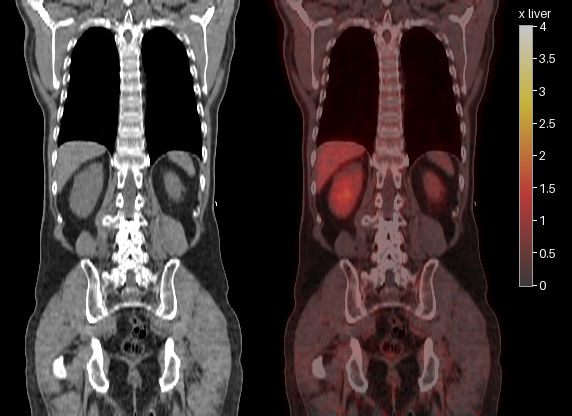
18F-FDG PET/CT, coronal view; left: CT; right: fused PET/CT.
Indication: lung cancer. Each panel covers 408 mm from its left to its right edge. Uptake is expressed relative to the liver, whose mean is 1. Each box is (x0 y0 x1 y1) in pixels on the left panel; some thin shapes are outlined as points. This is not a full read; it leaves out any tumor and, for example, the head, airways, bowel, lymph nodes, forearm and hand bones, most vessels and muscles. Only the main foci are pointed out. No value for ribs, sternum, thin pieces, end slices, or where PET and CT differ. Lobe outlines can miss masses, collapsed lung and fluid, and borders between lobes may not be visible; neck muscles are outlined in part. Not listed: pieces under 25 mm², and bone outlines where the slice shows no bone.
The plane lies in the back part of the trunk.
| Structure | Location | Uptake |
|---|---|---|
| left kidney | (165 172 181 199) | - |
| right kidney | (70 163 102 215) | mean uptake 1.2 times the liver's |
| liver | (58 141 105 190) | mean uptake on this slice 1.0 times the whole liver's mean |
| left lower lobe | (143 56 200 162) | mean uptake 0.2 times the liver's |
| right lower lobe | (59 53 118 152) | mean uptake 0.2 times the liver's |
| left upper lobe | (142 28 187 65) | mean uptake 0.2 times the liver's |
| right upper lobe | (70 28 116 77) | mean uptake 0.2 times the liver's |
| spleen | (169 150 195 174) | mean uptake 0.6 times the liver's |
| left deep back muscles | (146 225 165 259) and (132 0 151 21) | mean uptake 0.3 times the liver's |
| right deep back muscles | (105 0 124 21) and (103 244 112 255) | mean uptake 0.3 times the liver's |
| left gluteus maximus | (189 294 228 415) | mean uptake 0.3 times the liver's |
| right gluteus maximus | (37 297 67 390) and (56 394 77 415) | mean uptake 0.3 times the liver's |
| left gluteus medius | (176 266 197 321) | mean uptake 0.3 times the liver's |
| right gluteus medius | (62 266 85 321) | mean uptake 0.3 times the liver's |
| right psoas | outline 111,181 113,181 113,190 110,199 108,200 108,209 107,212 103,212 104,206 105,206 106,203 108,202 108,188 110,187 | - |
| left ilium | (160 260 179 318) | mean uptake 0.3 times the liver's |
| left hip bone | (159 338 179 390) | mean uptake 0.2 times the liver's |
| right ilium | (81 260 105 321) | mean uptake 0.4 times the liver's |
| right hip bone | (86 338 107 393) | mean uptake 0.3 times the liver's |
| sacrum | (102 272 159 315) | mean uptake 0.3 times the liver's |
| right femur | (53 357 65 377) | - |
| left scapula | outline 212,6 213,6 213,12 211,18 209,19 208,24 206,25 205,28 205,37 206,38 206,71 205,72 206,93 204,93 203,90 204,69 206,65 206,56 204,49 204,31 198,21 193,21 192,16 204,16 205,13 207,12 207,9 211,9 | mean uptake 0.3 times the liver's |
| right scapula | outline 28,0 44,0 41,5 51,22 69,22 71,19 71,24 57,27 54,34 53,68 58,87 54,87 53,83 53,34 51,28 43,21 37,9 32,8 | mean uptake 0.4 times the liver's |
| vertebrae (parts of 17 levels) | (124 0 131 5) and (125 9 132 24) and (107 19 148 30) and (119 31 137 52) and (120 53 138 65) and (120 66 138 74) and (121 75 140 87) and (120 88 140 102) and (119 103 141 115) and (118 116 143 133) and (117 134 143 149) and (114 153 143 168) and (118 172 126 187) and (134 172 141 187) and (116 194 122 205) and (135 194 143 209) and (103 210 146 243) and (115 231 144 262) and (112 253 116 262) and (144 253 148 262) and (116 260 144 274) | mean uptake 0.5 times the liver's |
| right ribs | (81 19 107 27) and (115 34 118 43) and (67 41 75 49) and (64 59 69 68) and (63 75 69 83) and (61 91 66 102) and (57 109 62 121) and (53 128 58 140) and (52 150 55 165) and (52 181 55 193) and (58 216 61 221) | - |
| left ribs | (153 19 173 24) and (138 34 142 43) and (177 34 188 43) and (187 50 194 58) and (191 66 196 77) and (194 84 200 96) and (197 103 203 115) and (202 122 206 133) and (202 147 206 162) and (146 156 148 165) and (201 175 204 190) and (194 210 198 215) | - |